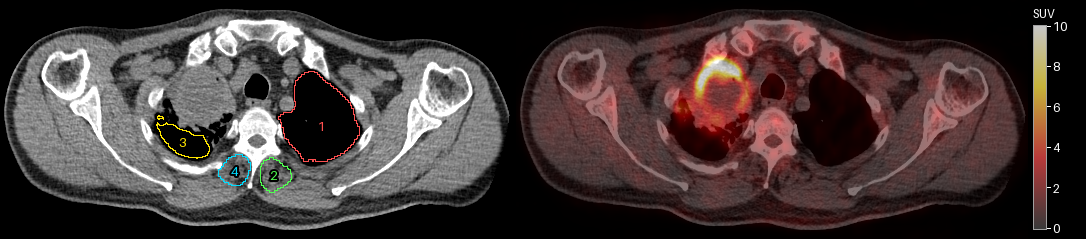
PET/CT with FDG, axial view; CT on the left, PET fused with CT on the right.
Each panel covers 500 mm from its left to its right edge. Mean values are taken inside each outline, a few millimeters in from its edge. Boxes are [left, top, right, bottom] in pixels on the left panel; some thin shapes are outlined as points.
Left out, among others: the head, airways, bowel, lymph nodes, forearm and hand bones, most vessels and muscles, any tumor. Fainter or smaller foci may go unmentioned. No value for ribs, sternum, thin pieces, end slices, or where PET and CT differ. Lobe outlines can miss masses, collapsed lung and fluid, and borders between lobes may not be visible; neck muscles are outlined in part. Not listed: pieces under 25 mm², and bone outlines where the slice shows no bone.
The slice passes through the chest.
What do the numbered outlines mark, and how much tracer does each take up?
1: left upper lobe, SUVmean about 0.5
2: left deep back muscles, SUVmean about 0.9
3: right upper lobe, SUVmean about 0.9
4: right deep back muscles, SUVmean about 0.9
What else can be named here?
Left lower lobe: [306, 160, 322, 164]
Left clavicle: [277, 32, 299, 53]; SUVmean about 2.2
Right clavicle: [213, 31, 236, 54]; SUVmean about 2.0
Left humerus: [418, 62, 471, 118]; SUVmean about 1.1
Right humerus: [42, 49, 89, 101]; SUVmean about 1.0
Left scapula: outline 414,99 428,114 440,119 440,124 424,131 384,170 353,184 348,191 335,194 335,187 370,176 400,152; SUVmean about 1.6
Right scapula: outline 92,86 99,95 105,141 127,165 159,181 169,182 169,189 122,165 100,141 90,123 72,110 70,104; SUVmean about 1.7
Sternum: [227, 19, 287, 39]
Vertebra: [234, 116, 279, 175]; SUVmean about 2.1
Right ribs: [216, 27, 221, 34] and [188, 33, 213, 65] and [149, 91, 162, 105] and [141, 122, 151, 144] and [229, 122, 236, 135] and [164, 160, 220, 173]
Left ribs: outline 290,26 298,28 322,49 328,78 303,61 299,39 290,32 and [351, 96, 364, 113] and [278, 127, 281, 136] and [358, 128, 371, 150]
An area of increased uptake lies in the chest, right of the midline, next to the right upper lobe, covering [158, 54, 236, 134]; peak over SUV 10, where the scale ends.